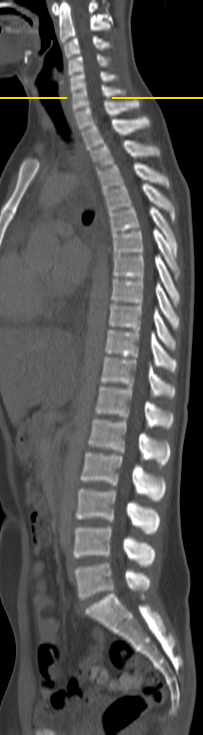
Sagittal CT along the spine; the yellow line, broken over the vertebra, marks the level of the next picture.
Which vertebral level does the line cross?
The line runs through the body of C6.
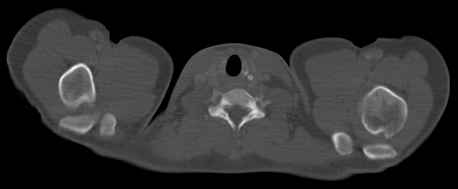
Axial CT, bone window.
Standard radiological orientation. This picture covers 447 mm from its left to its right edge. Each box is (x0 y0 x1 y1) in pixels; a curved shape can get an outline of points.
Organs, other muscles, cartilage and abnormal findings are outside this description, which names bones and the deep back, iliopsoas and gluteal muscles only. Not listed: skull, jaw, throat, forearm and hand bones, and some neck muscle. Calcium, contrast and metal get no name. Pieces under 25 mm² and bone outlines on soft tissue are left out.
C6 vertebra at outline 235,88 254,98 262,96 261,101 270,101 262,107 262,117 244,121 239,129 238,124 252,111 251,108 240,104 220,106 222,95 211,100 214,90 227,93 and (209 108 236 129). The part of C7 is at (209 107 220 111). Left clavicle at (331 132 351 154). The right clavicle is at (100 113 116 134). Left humerus at (359 85 407 139). Right humerus at (57 62 96 111). Left scapula at (363 141 395 159). Right scapula: (60 108 100 134). Left deep back muscles (part): (243 124 267 149). The right deep back muscles (part) are at (200 124 227 148).